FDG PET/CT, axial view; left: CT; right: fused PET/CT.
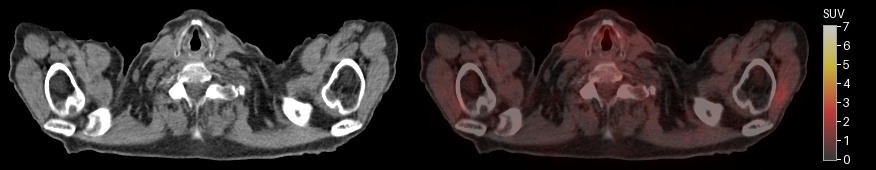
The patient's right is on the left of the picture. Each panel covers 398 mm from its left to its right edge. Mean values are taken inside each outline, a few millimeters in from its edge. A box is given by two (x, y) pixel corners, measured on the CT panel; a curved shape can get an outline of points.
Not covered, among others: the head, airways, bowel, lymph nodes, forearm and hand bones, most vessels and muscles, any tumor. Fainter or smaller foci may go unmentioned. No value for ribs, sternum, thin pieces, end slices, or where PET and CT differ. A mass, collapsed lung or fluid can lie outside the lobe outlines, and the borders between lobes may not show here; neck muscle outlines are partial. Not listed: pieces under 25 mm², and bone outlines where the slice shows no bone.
Level of the thoracic inlet.
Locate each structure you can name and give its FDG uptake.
Left deep back muscles (204, 107)-(229, 132): SUVmean about 0.5. Right deep back muscles, (162, 104)-(186, 129), SUVmean about 0.5. The left clavicle is at (284, 99)-(313, 125), SUVmean about 0.3. Right clavicle, (84, 109)-(109, 135), SUVmean about 0.3. Left humerus (322, 58)-(364, 115): SUVmean about 0.3. Right humerus, (45, 62)-(84, 117), SUVmean about 0.4. Left scapula (332, 117)-(360, 135): SUVmean about 0.3. Right scapula (46, 116)-(75, 134): SUVmean about 0.3. The vertebrae (parts of two levels) are at outline (199, 63) (212, 74) (209, 80) (203, 82) (185, 80) (181, 83) (190, 106) (184, 97) (173, 97) (170, 89) (178, 83) (178, 73) (185, 66) and (208, 84)-(237, 99), SUVmean about 0.9. The left rib is at (238, 87)-(243, 92).